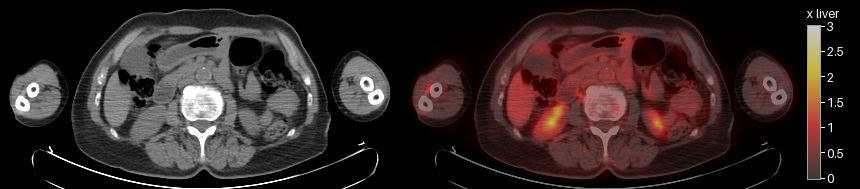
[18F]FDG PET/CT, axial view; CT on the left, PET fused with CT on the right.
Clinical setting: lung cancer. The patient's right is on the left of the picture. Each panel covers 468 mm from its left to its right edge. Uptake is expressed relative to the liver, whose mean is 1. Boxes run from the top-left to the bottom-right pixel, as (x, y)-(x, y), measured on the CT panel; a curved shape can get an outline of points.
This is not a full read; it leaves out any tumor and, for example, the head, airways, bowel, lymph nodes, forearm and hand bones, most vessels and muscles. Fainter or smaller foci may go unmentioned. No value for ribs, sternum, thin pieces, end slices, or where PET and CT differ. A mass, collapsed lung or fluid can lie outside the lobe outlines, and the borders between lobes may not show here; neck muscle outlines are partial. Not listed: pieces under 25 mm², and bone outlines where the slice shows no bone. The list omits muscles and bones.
The slice passes through the abdomen.
The gallbladder is at (122, 47)-(149, 75), about 0.4 x liver. Left kidney (239, 109)-(257, 134): about 1.0 x liver. Right kidney, (131, 105)-(163, 138), about 1.4 x liver. The liver is at (103, 72)-(131, 125), here 0.9 times the whole liver's mean. The pancreas is at (172, 68)-(183, 76). Stomach with its contents (159, 35)-(230, 67): about 0.5 x liver. Aorta: (196, 67)-(211, 81). The IVC is at (179, 76)-(193, 87).
On PET there is increased uptake at (146, 120)-(151, 124), in or next to the right kidney (up to 2.3 x liver).